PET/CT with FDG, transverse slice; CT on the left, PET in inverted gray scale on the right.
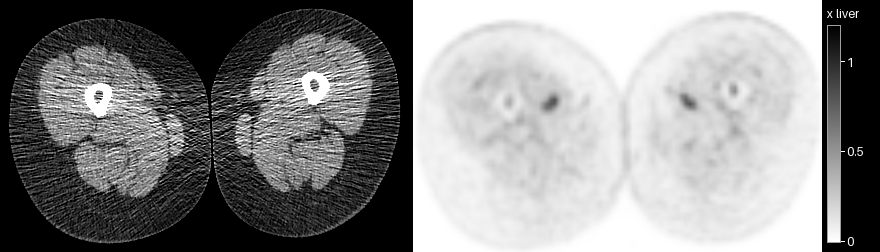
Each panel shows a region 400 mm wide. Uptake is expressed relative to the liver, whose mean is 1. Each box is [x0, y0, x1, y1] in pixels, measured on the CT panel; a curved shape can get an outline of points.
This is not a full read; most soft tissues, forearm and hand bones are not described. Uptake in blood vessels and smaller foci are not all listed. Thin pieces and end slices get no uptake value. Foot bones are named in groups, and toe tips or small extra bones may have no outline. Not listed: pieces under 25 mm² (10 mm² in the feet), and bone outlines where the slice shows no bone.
Thigh level.
| Structure | Location | Uptake |
|---|---|---|
| left femur | [301, 71, 329, 104] | mean uptake 0.2 times the liver's |
| right femur | [84, 82, 112, 116] | mean uptake 0.2 times the liver's |